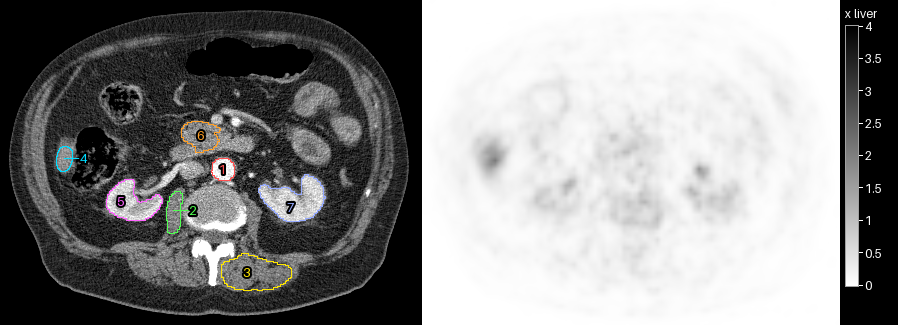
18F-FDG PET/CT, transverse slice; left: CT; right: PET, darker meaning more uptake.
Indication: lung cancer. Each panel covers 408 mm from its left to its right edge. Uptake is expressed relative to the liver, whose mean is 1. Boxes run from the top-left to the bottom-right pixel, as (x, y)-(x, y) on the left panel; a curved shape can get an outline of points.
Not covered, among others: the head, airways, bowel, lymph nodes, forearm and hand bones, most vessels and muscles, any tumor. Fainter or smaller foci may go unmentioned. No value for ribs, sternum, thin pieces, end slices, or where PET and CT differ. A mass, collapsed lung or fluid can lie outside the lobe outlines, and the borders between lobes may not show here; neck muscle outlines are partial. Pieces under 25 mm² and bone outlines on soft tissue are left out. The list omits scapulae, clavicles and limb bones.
Abdomen.
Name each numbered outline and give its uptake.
1: aorta, about 0.5 x liver
2: right psoas muscle, about 0.3 x liver
3: left paraspinal muscles, about 0.2 x liver
4: liver, mean uptake on this slice 1.3 times the whole liver's mean
5: right kidney, about 0.6 x liver
6: pancreas, about 0.5 x liver
7: left kidney, about 0.6 x liver
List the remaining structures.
IVC: (180, 161)-(202, 178); about 0.4 x liver
Right paraspinal muscles: (132, 250)-(205, 284); about 0.2 x liver
Left psoas muscle: (249, 202)-(259, 235)
Vertebrae (parts of two levels): (204, 218)-(243, 230) and (198, 241)-(228, 284) and (192, 241)-(197, 255) and (229, 244)-(233, 255)